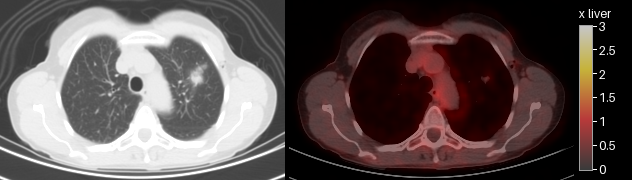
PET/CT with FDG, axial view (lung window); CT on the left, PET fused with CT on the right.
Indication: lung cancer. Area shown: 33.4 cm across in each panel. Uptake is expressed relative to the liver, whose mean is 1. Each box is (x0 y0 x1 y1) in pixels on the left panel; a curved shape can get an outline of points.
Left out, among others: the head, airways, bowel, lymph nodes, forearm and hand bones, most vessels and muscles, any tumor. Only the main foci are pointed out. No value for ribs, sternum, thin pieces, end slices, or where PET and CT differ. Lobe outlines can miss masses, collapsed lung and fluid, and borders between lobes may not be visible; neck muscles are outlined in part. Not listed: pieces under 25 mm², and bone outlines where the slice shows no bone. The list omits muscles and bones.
Chest.
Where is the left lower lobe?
At (163 127 206 140).
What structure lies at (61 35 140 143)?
Right upper lobe, mean uptake 0.2 times the liver's.
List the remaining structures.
Left upper lobe: (147 36 224 130); mean uptake 0.2 times the liver's
Aorta: (153 80 166 103)